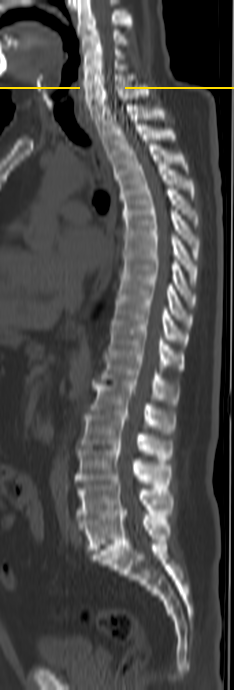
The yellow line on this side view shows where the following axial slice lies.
Level: C6.
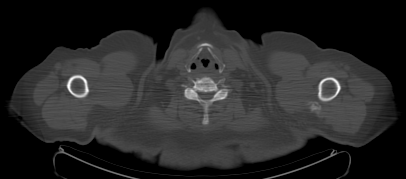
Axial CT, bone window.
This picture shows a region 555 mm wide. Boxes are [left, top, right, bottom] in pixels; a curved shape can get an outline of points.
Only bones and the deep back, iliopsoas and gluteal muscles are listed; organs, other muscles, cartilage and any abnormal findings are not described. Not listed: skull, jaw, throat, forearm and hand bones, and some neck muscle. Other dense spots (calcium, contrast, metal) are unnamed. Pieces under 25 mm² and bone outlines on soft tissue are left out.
| Structure | Location |
|---|---|
| C6 | [189, 78, 226, 91] and outline 188,94 196,94 204,101 210,100 216,94 226,95 222,99 214,100 207,106 205,111 197,100 188,98 186,96 |
| part of C7 | [185, 88, 195, 95] and [202, 112, 208, 123] and [217, 89, 229, 94] |
| left humerus | [318, 77, 340, 101] |
| right humerus | [67, 74, 88, 98] |
| left scapula | [311, 103, 319, 110] |
| left paraspinal muscles (part) | [212, 107, 228, 123] |
| right paraspinal muscles (part) | [178, 104, 197, 122] |